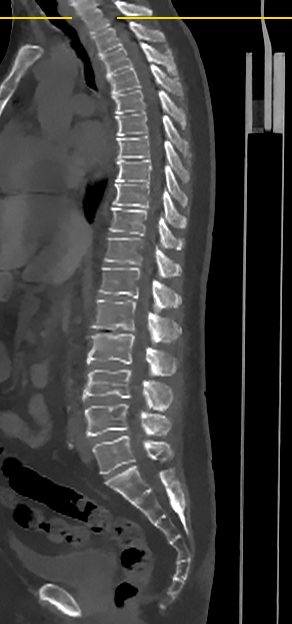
The yellow line on this side view shows where the following axial slice lies.
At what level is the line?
Level: T1.
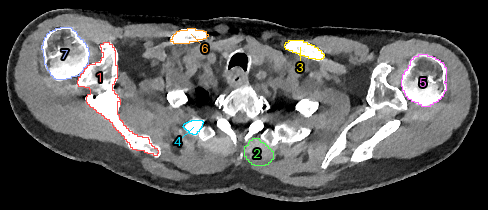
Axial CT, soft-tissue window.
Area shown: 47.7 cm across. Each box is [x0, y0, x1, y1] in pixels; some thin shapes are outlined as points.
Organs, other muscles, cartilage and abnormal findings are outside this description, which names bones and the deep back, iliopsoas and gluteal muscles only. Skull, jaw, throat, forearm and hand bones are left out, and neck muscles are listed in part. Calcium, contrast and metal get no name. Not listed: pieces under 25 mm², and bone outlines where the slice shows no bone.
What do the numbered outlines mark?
1: right scapula
2: left deep back muscles
3: left clavicle
4: right 2nd rib
5: left humerus
6: right clavicle
7: right humerus
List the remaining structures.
T1 vertebra: [222, 90, 258, 116] and [221, 126, 232, 136] and [249, 130, 257, 135]
Part of T2: [249, 120, 277, 145] and [199, 126, 215, 139] and [216, 119, 229, 127]
Left 1st rib: [293, 98, 317, 115] and [260, 97, 268, 110]
Left 2nd rib: [274, 126, 310, 142]
Right 1st rib: [167, 90, 188, 107] and [216, 95, 223, 106]
Left scapula: outline 381,64 390,65 386,81 403,91 407,109 382,112 378,118 362,122 361,133 355,134 351,130 350,135 359,140 367,139 385,120 391,119 400,122 398,129 378,142 367,158 360,161 336,159 324,167 328,151 348,126 370,109 371,80
Right deep back muscles: [198, 134, 233, 162]